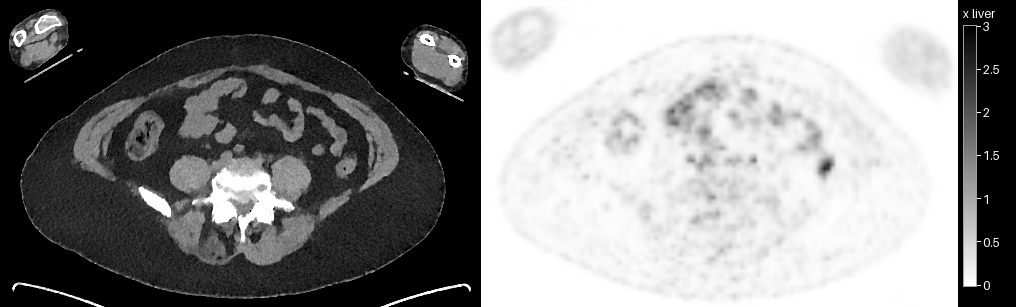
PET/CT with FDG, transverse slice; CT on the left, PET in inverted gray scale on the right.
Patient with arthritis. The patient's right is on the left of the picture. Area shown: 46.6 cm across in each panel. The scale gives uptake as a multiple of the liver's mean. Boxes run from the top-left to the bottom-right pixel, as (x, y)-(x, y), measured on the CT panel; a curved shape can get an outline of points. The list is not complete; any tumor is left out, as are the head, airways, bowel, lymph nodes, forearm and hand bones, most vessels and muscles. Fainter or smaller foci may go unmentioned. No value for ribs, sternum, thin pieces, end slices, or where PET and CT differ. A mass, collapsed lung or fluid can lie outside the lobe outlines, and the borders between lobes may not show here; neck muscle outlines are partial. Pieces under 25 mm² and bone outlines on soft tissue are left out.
Lower abdomen, at the iliac crests.
Outlined structures:
Left common iliac artery: (255, 156)-(264, 164)
Right common iliac artery: (221, 151)-(232, 161)
Left common iliac vein: (233, 155)-(257, 164)
Right common iliac vein: (211, 159)-(226, 170)
Left deep back muscles: (250, 217)-(312, 262); mean uptake 0.2 times the liver's
Right deep back muscles: (170, 214)-(235, 261); mean uptake 0.2 times the liver's
Left psoas: (273, 157)-(307, 196); mean uptake 0.2 times the liver's
Right psoas: (171, 157)-(210, 190); mean uptake 0.2 times the liver's
Right ilium: outline (138, 185) (166, 200) (172, 215) (168, 218) (148, 204) (136, 190)
Vertebrae (parts of two levels): outline (225, 168) (241, 174) (263, 171) (269, 177) (269, 192) (276, 199) (289, 202) (294, 209) (273, 207) (274, 216) (269, 221) (263, 212) (256, 212) (244, 228) (244, 241) (241, 241) (238, 217) (246, 217) (259, 201) (257, 198) (246, 202) (227, 198) (237, 215) (224, 210) (217, 219) (211, 215) (212, 205) (191, 202) (209, 196) (213, 192) (213, 179) and (216, 211)-(234, 222) and (258, 213)-(267, 221); mean uptake 0.4 times the liver's
Further areas of uptake in the abdomen or pelvis: (341, 163)-(348, 170); peak uptake 2.5 times the liver's mean.